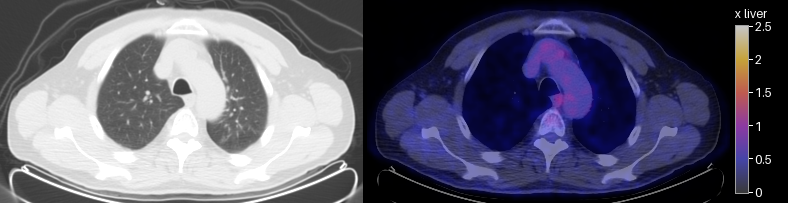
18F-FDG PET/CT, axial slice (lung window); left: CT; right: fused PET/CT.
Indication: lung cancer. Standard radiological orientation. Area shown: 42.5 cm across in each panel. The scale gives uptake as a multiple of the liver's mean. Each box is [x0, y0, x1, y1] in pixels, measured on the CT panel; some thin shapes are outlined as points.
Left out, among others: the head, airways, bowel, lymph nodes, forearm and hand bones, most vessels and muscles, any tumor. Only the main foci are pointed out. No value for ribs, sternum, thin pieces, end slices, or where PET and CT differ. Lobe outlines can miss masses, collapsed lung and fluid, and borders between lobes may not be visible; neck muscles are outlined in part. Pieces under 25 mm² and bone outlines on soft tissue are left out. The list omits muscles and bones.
The slice passes through the chest.
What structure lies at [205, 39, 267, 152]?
Left upper lobe, mean uptake 0.3 times the liver's.
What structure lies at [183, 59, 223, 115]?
Aorta, mean uptake 0.6 times the liver's.
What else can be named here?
Right upper lobe: [96, 35, 183, 149]; mean uptake 0.2 times the liver's